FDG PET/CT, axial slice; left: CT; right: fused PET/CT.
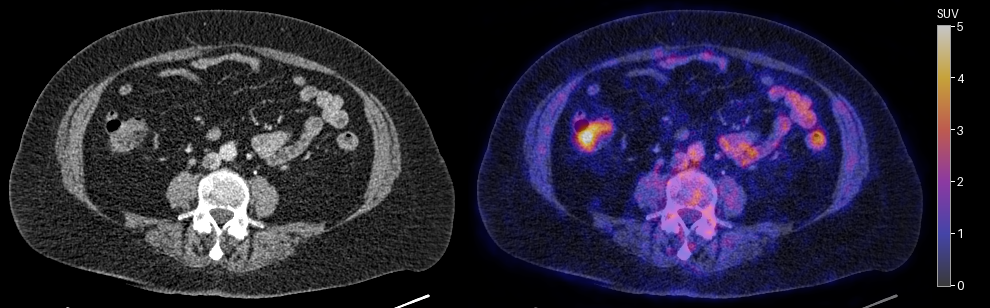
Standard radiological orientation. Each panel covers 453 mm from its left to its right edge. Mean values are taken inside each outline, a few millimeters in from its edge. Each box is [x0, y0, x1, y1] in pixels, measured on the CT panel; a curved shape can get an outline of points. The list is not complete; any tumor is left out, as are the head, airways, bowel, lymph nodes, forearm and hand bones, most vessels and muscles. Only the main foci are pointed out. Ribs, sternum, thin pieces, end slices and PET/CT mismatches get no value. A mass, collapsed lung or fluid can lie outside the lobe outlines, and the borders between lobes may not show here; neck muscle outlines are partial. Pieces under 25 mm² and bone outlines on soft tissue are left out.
The slice passes through the abdomen.
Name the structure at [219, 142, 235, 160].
Aorta, SUVmean 2.4.
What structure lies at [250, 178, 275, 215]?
Left psoas, SUVmean 1.5.
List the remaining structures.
Inferior vena cava: [202, 152, 220, 168]; SUVmean 1.8
Vertebrae (parts of two levels): [178, 172, 263, 237] and [199, 223, 209, 231] and [229, 226, 240, 237] and [210, 244, 221, 258]; SUVmean 1.9
Left deep back muscles: [226, 232, 289, 271]; SUVmean 0.9
Right deep back muscles: [147, 226, 209, 265]; SUVmean 0.8
Right psoas: [170, 172, 197, 208]; SUVmean 1.3
Further areas of uptake in the abdomen or pelvis: [114, 132, 123, 142]; peak above SUV 5, the top of the scale.